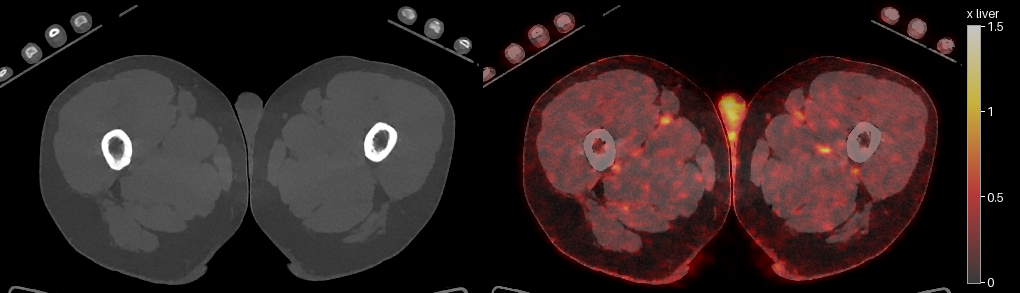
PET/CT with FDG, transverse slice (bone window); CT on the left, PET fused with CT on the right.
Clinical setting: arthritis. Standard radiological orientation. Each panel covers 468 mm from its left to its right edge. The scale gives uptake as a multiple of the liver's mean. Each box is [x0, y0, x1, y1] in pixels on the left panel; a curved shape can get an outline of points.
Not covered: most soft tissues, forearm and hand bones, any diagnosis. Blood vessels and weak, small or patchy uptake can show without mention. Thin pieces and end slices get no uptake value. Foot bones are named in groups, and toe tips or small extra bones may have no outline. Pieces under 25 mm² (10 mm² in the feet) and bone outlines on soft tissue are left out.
Thigh level.
Right gluteus maximus: [119, 225, 149, 244]. Left femur, [363, 121, 397, 161], mean uptake 0.1 times the liver's. Right femur [100, 127, 133, 170]: mean uptake 0.2 times the liver's.